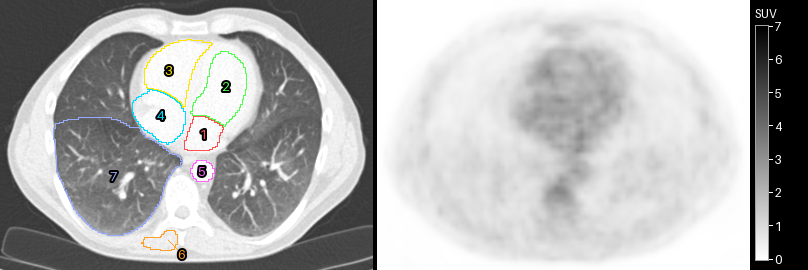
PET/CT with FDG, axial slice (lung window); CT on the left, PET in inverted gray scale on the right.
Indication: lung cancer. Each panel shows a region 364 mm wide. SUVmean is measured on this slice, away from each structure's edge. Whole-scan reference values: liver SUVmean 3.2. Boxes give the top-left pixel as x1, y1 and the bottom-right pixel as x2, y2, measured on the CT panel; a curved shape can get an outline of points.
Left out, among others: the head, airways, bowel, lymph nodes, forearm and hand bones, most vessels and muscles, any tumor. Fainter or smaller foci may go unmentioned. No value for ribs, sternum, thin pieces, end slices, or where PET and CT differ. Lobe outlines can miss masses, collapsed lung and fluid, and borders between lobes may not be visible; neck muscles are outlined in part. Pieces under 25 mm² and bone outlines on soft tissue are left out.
Chest.
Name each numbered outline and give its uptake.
1: left atrium, SUVmean 2.5, below the liver
2: left ventricle, SUVmean 2.2, below the liver
3: right ventricle, SUVmean 2.0, below the liver
4: right atrium, SUVmean 2.3, below the liver
5: aorta, SUVmean 2.2, below the liver
6: right deep back muscles, SUVmean 1.0
7: right lower lobe, SUVmean 0.9, well below the liver
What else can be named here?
Left lower lobe: x1=207 y1=114 x2=320 y2=236; SUVmean 0.9, well below the liver
Right middle lobe: x1=53 y1=33 x2=162 y2=126; SUVmean 0.5, well below the liver
Left upper lobe: x1=220 y1=31 x2=322 y2=141; SUVmean 0.5, well below the liver
Myocardium: outline 218,42 240,46 251,57 257,73 257,92 251,112 239,127 232,130 224,127 243,104 247,73 244,63 228,50 214,54 202,92 195,97 191,110 186,109 187,91 196,63 213,43; SUVmean 1.7, below the liver
Left deep back muscles: x1=187 y1=230 x2=225 y2=250; SUVmean 1.0
Sternum: x1=173 y1=23 x2=206 y2=33
Vertebrae (parts of two levels): x1=155 y1=176 x2=212 y2=236 and x1=180 y1=231 x2=185 y2=244; SUVmean 2.5
Right ribs: x1=61 y1=50 x2=86 y2=79 and x1=46 y1=94 x2=55 y2=113 and x1=46 y1=133 x2=54 y2=153 and x1=55 y1=177 x2=82 y2=226
Left ribs: x1=310 y1=70 x2=325 y2=93 and x1=323 y1=111 x2=331 y2=132 and x1=315 y1=147 x2=326 y2=173 and outline 301,202 305,202 305,204 288,229 268,243 250,243 259,242 274,233 295,212